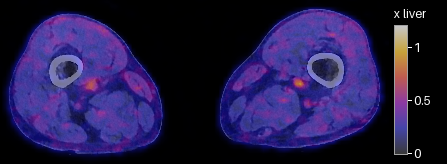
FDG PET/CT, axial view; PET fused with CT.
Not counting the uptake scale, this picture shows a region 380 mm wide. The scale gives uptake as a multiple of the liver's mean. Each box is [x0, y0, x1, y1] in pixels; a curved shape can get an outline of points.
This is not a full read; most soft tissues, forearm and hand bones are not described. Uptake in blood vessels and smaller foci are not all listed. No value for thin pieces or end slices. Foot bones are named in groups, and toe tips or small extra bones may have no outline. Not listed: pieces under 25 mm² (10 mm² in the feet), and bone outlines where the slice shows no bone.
Thighs.
Left femur, [308, 51, 344, 87], mean uptake 0.1 times the liver's. The right femur is at [50, 54, 83, 87], mean uptake 0.1 times the liver's.